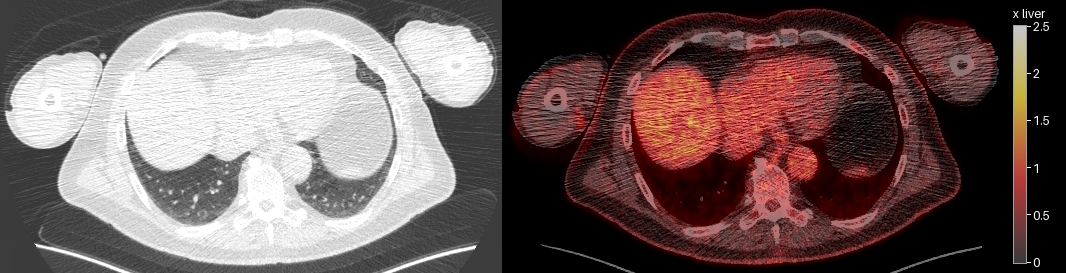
18F-FDG PET/CT, axial view (lung window); left: CT; right: fused PET/CT.
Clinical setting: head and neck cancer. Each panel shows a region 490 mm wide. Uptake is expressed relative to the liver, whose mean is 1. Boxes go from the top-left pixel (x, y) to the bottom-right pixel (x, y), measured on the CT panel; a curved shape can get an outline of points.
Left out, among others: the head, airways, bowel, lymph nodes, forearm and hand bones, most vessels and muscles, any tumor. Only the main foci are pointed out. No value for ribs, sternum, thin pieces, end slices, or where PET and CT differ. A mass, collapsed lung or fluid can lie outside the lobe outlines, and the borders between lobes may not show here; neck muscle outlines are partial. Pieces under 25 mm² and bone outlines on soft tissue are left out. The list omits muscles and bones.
Lower chest and upper abdomen.
Liver (127, 64) to (212, 165): here 1.1 times the whole liver's mean. Left lower lobe, outline (382, 93) (392, 120) (393, 152) (380, 187) (354, 215) (346, 218) (319, 215) (299, 199) (293, 187) (307, 179) (312, 167) (312, 159) (299, 143) (318, 140) (321, 156) (338, 176) (366, 176) (378, 167) (390, 141) (388, 119) (379, 96), mean uptake 0.3 times the liver's. Right lower lobe (126, 123) to (248, 225): mean uptake 0.3 times the liver's. Right middle lobe: (150, 48) to (188, 67). The left upper lobe is at (353, 57) to (384, 93). Myocardium, (274, 63) to (336, 134), mean uptake 0.6 times the liver's. Right atrium, (211, 80) to (265, 140), mean uptake 0.9 times the liver's. Left ventricle at (300, 78) to (324, 106). The right ventricle is at (234, 55) to (321, 111), mean uptake 0.9 times the liver's. Aorta, (281, 148) to (309, 181), mean uptake 0.9 times the liver's. Inferior vena cava, (216, 137) to (254, 158), mean uptake 0.8 times the liver's.